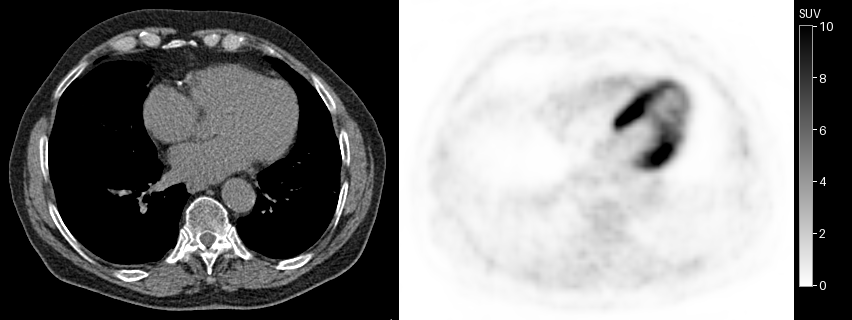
PET/CT with FDG, axial view; left: CT; right: PET, darker meaning more uptake.
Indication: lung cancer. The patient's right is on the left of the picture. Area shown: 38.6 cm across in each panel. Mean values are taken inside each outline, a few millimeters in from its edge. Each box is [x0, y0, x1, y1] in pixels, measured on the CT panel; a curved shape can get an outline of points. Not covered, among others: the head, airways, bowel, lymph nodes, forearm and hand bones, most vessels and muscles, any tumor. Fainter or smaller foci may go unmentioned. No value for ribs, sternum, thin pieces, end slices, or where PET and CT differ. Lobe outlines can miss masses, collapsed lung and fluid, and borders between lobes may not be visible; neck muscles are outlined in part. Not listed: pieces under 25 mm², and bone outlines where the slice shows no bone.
Chest.
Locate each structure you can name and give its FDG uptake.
Left lower lobe [237, 154, 339, 258]: SUVmean 0.5. Right lower lobe, [49, 151, 188, 265], SUVmean 0.5. The right middle lobe is at [49, 61, 156, 167], SUVmean 0.4. Left upper lobe outline 268,58 289,66 321,98 338,143 339,167 322,167 312,153 305,154 298,161 279,162 291,153 299,137 300,100 293,85: SUVmean 0.2. Myocardium outline 263,78 284,80 295,89 299,100 299,122 292,142 281,156 264,164 254,164 249,160 273,148 288,124 290,98 286,92 272,85 263,87 235,114 214,115 243,88: SUVmean 5.9. Left atrium [171, 137, 248, 181]: SUVmean 1.6. The right atrium is at [142, 85, 200, 144], SUVmean 1.1. Left ventricle, [211, 86, 289, 159], SUVmean 5.0. Right ventricle, [186, 63, 265, 116], SUVmean 1.8. Aorta, [222, 178, 255, 211], SUVmean 1.4. Left deep back muscles, [216, 259, 268, 285], SUVmean 1.2. Right deep back muscles, [145, 259, 202, 291], SUVmean 1.4. The vertebrae (parts of two levels) are at [182, 197, 230, 259] and [199, 248, 222, 273], SUVmean 1.9. The right ribs are at [56, 68, 82, 96] and [40, 137, 47, 179] and outline 49,205 56,209 61,221 75,239 79,250 93,262 88,261 65,238 52,217 and [167, 230, 187, 263] and [117, 271, 147, 281]. Left ribs at [314, 78, 335, 110] and [340, 132, 349, 165] and [334, 183, 347, 227] and [228, 228, 250, 258] and [276, 255, 310, 268].